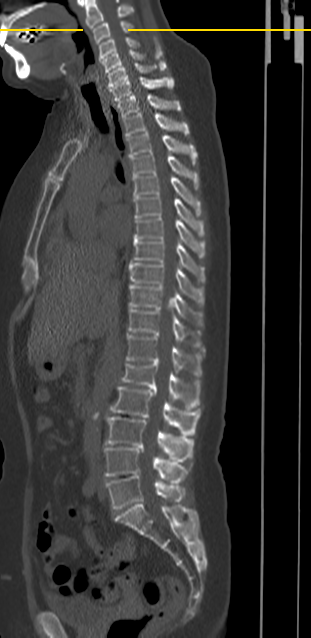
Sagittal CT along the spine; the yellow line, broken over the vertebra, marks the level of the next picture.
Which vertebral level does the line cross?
Level: C3.
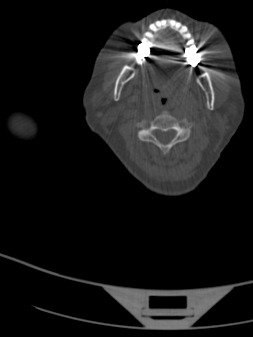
Axial CT, bone window.
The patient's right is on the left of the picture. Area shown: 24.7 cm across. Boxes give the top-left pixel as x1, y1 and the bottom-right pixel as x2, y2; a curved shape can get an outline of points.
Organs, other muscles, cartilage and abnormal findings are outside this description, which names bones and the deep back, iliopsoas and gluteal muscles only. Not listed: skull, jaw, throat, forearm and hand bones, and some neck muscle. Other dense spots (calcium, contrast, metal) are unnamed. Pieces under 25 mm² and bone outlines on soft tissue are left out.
[{"structure": "C3 vertebra", "location": "x1=136 y1=114 x2=192 y2=153"}]